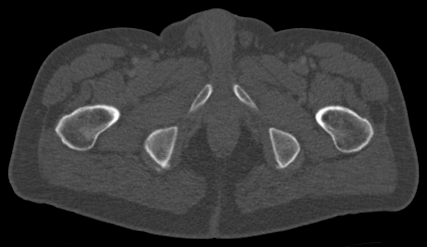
CT, axial slice, bone window.
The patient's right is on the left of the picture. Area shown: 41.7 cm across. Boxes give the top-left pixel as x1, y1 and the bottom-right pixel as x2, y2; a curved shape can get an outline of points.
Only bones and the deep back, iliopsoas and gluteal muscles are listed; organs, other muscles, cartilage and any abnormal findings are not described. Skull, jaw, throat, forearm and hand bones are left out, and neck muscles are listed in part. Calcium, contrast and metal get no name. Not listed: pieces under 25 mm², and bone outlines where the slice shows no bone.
Pelvic level.
[{"structure": "left ischium", "location": "x1=268 y1=127 x2=300 y2=169"}, {"structure": "left pubis", "location": "outline 233,82 243,88 252,99 258,110 255,114 240,103 231,87"}, {"structure": "right ischium", "location": "x1=144 y1=125 x2=178 y2=171"}, {"structure": "right pubis", "location": "x1=188 y1=84 x2=212 y2=114"}, {"structure": "left femur", "location": "x1=315 y1=105 x2=373 y2=152"}, {"structure": "right femur", "location": "x1=55 y1=103 x2=120 y2=150"}, {"structure": "left gluteus maximus", "location": "x1=239 y1=147 x2=390 y2=211"}, {"structure": "right gluteus maximus", "location": "x1=43 y1=149 x2=201 y2=211"}, {"structure": "left iliopsoas muscle", "location": "x1=314 y1=75 x2=338 y2=100"}, {"structure": "right iliopsoas muscle", "location": "x1=96 y1=72 x2=122 y2=100"}]